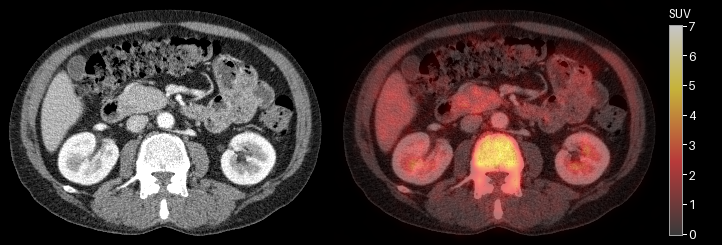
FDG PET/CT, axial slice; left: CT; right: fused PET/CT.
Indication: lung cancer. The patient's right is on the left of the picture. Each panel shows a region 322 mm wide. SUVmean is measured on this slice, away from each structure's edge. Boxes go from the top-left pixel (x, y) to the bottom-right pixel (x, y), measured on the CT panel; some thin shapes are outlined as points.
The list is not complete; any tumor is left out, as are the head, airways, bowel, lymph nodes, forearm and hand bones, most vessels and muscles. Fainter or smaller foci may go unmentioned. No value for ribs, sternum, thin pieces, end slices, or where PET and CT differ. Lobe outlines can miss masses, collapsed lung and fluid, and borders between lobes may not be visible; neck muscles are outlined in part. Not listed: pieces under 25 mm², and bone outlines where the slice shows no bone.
The slice passes through the abdomen.
The gallbladder is at (67, 55) to (85, 79), SUVmean 0.9. Left kidney (221, 132) to (276, 183): SUVmean 2.0. Right kidney (58, 132) to (117, 183): SUVmean 2.0. The liver is at (41, 72) to (82, 151), SUVmean 1.7. The pancreas is at (121, 84) to (166, 111), SUVmean 2.0. Aorta: (157, 112) to (174, 128). Inferior vena cava (127, 115) to (148, 131): SUVmean 1.1. Left deep back muscles, (170, 187) to (229, 225), SUVmean 0.7. Right deep back muscles, (95, 189) to (157, 226), SUVmean 0.6. Left psoas (187, 141) to (206, 174): SUVmean 0.7. Right psoas, (121, 141) to (136, 174), SUVmean 0.6. The vertebrae (parts of two levels) are at (117, 134) to (188, 197) and (149, 183) to (159, 193) and (167, 183) to (177, 193) and (160, 201) to (168, 217), SUVmean 4.4. The right rib is at (64, 186) to (74, 191).